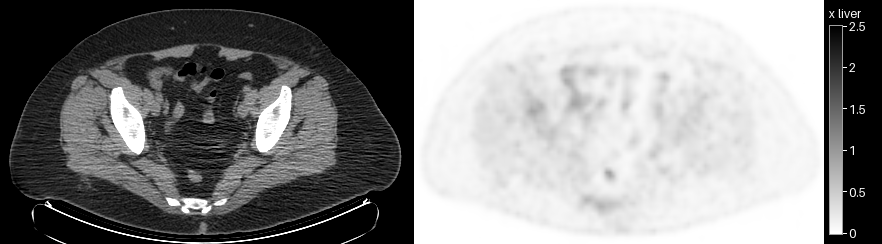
FDG PET/CT, axial view; CT on the left, PET in inverted gray scale on the right.
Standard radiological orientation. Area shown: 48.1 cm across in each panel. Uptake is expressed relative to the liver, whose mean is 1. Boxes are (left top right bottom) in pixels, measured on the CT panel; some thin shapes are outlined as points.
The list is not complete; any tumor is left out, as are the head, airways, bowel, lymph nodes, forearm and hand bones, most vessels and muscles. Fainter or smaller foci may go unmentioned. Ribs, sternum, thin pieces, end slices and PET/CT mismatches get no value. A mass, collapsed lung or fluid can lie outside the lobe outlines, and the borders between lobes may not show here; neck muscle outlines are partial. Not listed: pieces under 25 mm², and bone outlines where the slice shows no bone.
Pelvic level.
Outlined structures:
- Left external iliac artery: (243 86 249 92)
- Right external iliac artery: (156 94 161 101)
- Left external iliac vein: (238 103 247 117)
- Right external iliac vein: (151 102 160 115)
- Left gluteus maximus: outline 327,146 332,152 332,162 324,169 274,185 242,206 230,205 236,192 260,170 272,163; mean uptake 0.2 times the liver's
- Right gluteus maximus: outline 68,143 138,172 157,189 164,204 157,206 130,189 74,169 66,156; mean uptake 0.3 times the liver's
- Left gluteus medius: (279 89 333 155); mean uptake 0.2 times the liver's
- Right gluteus medius: (62 93 105 150); mean uptake 0.3 times the liver's
- Left gluteus minimus: outline 304,88 310,92 304,114 292,135 284,141 283,137 294,112 296,94; mean uptake 0.2 times the liver's
- Right gluteus minimus: outline 92,89 103,93 107,115 121,137 123,147 107,134 99,122 90,98; mean uptake 0.3 times the liver's
- Left iliopsoas: (243 69 300 114); mean uptake 0.2 times the liver's
- Right iliopsoas: (100 73 152 114); mean uptake 0.3 times the liver's
- Left ilium: (256 86 291 151); mean uptake 0.4 times the liver's
- Right ilium: (111 88 143 153); mean uptake 0.5 times the liver's
- Sacrum: (182 199 210 212) and (167 198 179 205) and (214 199 225 204)